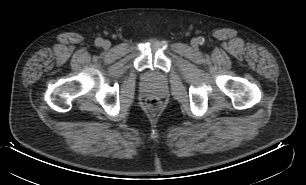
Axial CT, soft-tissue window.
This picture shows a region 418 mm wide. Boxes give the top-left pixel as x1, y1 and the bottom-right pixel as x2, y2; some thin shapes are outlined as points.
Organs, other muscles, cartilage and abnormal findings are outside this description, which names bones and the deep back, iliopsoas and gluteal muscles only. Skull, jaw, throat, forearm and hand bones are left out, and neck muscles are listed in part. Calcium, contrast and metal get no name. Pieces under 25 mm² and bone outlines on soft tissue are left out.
The slice passes through the pelvis.
Labeled structures:
Left ischium: x1=189 y1=86 x2=207 y2=115
Left pubic body: x1=154 y1=46 x2=170 y2=72
Right ischium: x1=96 y1=83 x2=118 y2=115
Right hip bone: x1=134 y1=43 x2=151 y2=70
Left femur: x1=216 y1=75 x2=260 y2=109
Right femur: x1=44 y1=69 x2=104 y2=111
Left gluteus maximus: x1=168 y1=111 x2=266 y2=155
Right gluteus maximus: x1=49 y1=120 x2=138 y2=157
Left iliopsoas: x1=212 y1=49 x2=232 y2=70
Right iliopsoas: x1=71 y1=50 x2=90 y2=68